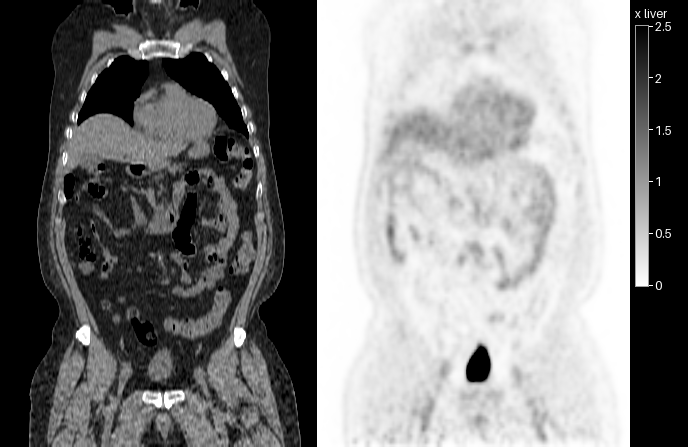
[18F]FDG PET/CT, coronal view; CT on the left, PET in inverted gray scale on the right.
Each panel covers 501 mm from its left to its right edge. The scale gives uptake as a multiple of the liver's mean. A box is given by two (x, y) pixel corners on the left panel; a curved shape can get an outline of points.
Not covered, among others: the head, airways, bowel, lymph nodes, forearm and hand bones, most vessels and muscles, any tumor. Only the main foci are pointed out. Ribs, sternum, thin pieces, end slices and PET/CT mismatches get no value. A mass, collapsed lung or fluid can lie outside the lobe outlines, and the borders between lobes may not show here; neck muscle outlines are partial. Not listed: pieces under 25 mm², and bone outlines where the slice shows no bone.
The plane lies in the front part of the trunk.
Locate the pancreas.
At (167, 163)-(182, 174) and (154, 172)-(164, 180) and (148, 181)-(152, 183).
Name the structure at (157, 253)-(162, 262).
Aorta.
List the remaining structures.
Left external iliac or femoral artery: (195, 369)-(204, 377)
Right ventricle: (147, 88)-(187, 143); mean uptake 0.8 times the liver's
Left iliopsoas: (207, 334)-(237, 405); mean uptake 0.3 times the liver's
Stomach: (128, 159)-(169, 174) and (188, 141)-(209, 158); mean uptake 0.5 times the liver's
Left ventricle: (185, 103)-(211, 133); mean uptake 0.8 times the liver's
Left ilium: (234, 328)-(245, 346); mean uptake 0.3 times the liver's
Right external iliac or femoral artery: (121, 363)-(129, 371)
Left external iliac or femoral vein: (194, 372)-(208, 396)
Left ribs: (207, 53)-(211, 62) and (221, 72)-(227, 80) and (232, 88)-(236, 99) and (242, 106)-(246, 118) and (248, 122)-(252, 133) and (254, 147)-(258, 155) and (257, 184)-(261, 196)
Myocardium: (176, 97)-(217, 140); mean uptake 0.8 times the liver's
Right ilium: (76, 325)-(89, 343); mean uptake 0.5 times the liver's
Right pubic bone: (142, 391)-(161, 405); mean uptake 0.6 times the liver's
Urinary bladder: (149, 356)-(171, 380); peak above 2.5 times the liver's mean, the top of the scale
Liver: (65, 113)-(184, 171); here 0.8 times the whole liver's mean
Sternum: (140, 41)-(179, 58)
Left pubic bone: (164, 391)-(183, 408); mean uptake 0.6 times the liver's
Right upper lobe: (91, 56)-(146, 93); mean uptake 0.2 times the liver's
Right ribs: (108, 59)-(112, 65) and (92, 75)-(96, 83) and (81, 94)-(85, 102) and (73, 113)-(77, 121) and (67, 128)-(71, 137) and (63, 153)-(66, 165) and (58, 191)-(65, 202)
Right middle lobe: (78, 91)-(138, 124); mean uptake 0.3 times the liver's
Pulmonary artery: (166, 84)-(173, 87)
Gallbladder: (80, 153)-(103, 168); mean uptake 0.7 times the liver's
Right external iliac or femoral vein: outline (126, 369) (131, 369) (131, 371) (122, 388) (121, 396) (118, 402) (112, 402) (114, 397) (117, 396) (120, 375) (122, 372) (125, 372)
Left upper lobe: outline (190, 53) (203, 53) (207, 62) (213, 63) (217, 71) (223, 75) (223, 80) (227, 81) (228, 87) (236, 100) (236, 105) (240, 109) (247, 133) (237, 130) (236, 127) (231, 127) (226, 119) (222, 118) (212, 102) (204, 99) (203, 96) (198, 96) (197, 93) (192, 93) (191, 90) (187, 90) (183, 83) (175, 80) (166, 71) (163, 59) (184, 59); mean uptake 0.2 times the liver's
Right atrium: (132, 94)-(151, 127); mean uptake 0.7 times the liver's
Right iliopsoas: (87, 341)-(116, 402); mean uptake 0.3 times the liver's
On PET there is increased uptake at (150, 347)-(173, 380), in or next to the urinary bladder (peak above 2.5 times the liver's mean, the top of the scale).